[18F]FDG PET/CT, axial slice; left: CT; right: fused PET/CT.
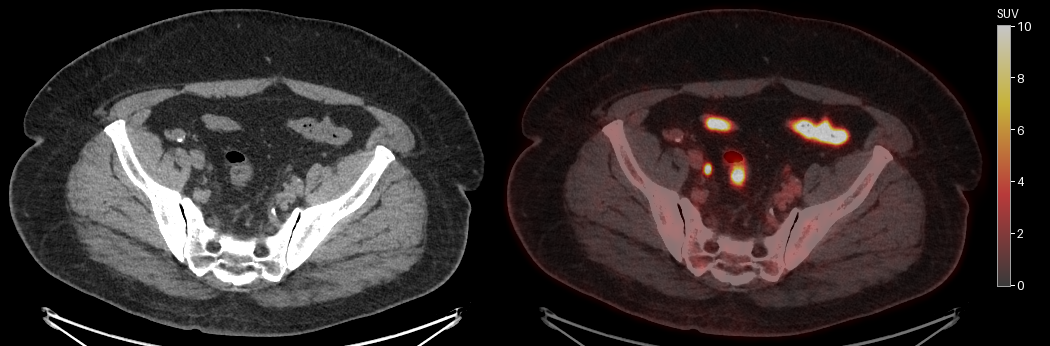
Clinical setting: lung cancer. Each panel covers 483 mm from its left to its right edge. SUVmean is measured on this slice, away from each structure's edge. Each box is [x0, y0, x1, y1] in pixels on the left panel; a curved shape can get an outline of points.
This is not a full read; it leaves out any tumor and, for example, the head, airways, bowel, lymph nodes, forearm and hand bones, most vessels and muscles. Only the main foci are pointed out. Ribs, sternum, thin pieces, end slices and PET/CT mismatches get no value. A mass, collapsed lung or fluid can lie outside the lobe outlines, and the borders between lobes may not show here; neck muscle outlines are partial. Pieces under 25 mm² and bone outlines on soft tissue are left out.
Pelvis.
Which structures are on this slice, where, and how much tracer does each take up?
Left iliac artery: [291, 177, 301, 190]. Right iliac artery: [171, 129, 184, 141]. Left iliac vein, [282, 185, 300, 202], SUVmean about 1.7. The right iliac vein is at [190, 150, 204, 169]. The right deep back muscles are at [204, 275, 222, 285]. Left gluteus maximus, [278, 255, 411, 304], SUVmean about 0.5. Right gluteus maximus outline 78,222 98,227 159,259 175,263 188,280 190,291 185,294 166,291 99,259 78,239 75,232: SUVmean about 0.5. Left gluteus medius [326, 175, 423, 256]: SUVmean about 0.6. Right gluteus medius [68, 147, 158, 240]: SUVmean about 0.5. The left gluteus minimus is at outline 389,164 394,164 399,174 388,191 362,217 343,224 342,220 369,196, SUVmean about 0.6. Right gluteus minimus, outline 102,139 109,142 124,171 146,198 145,203 128,192 113,175 101,154 99,143, SUVmean about 0.6. Left iliopsoas, [304, 143, 376, 205], SUVmean about 0.5. Right iliopsoas, [129, 130, 189, 188], SUVmean about 0.5. Left ilium, outline 380,146 389,150 393,159 383,169 365,200 339,219 309,255 290,269 287,253 301,213 346,193 372,163, SUVmean about 1.1. The right ilium is at outline 118,120 123,121 126,138 142,168 180,197 179,207 184,220 180,258 170,250 150,198 129,177 113,141 104,130, SUVmean about 1.1. Sacrum [182, 201, 297, 284]: SUVmean about 1.2.
Further areas of uptake in the abdomen or pelvis: [293, 119, 350, 145], [207, 117, 233, 131], [232, 160, 247, 185] and [205, 163, 213, 175]; highest among them: peak over SUV 10, where the scale ends.